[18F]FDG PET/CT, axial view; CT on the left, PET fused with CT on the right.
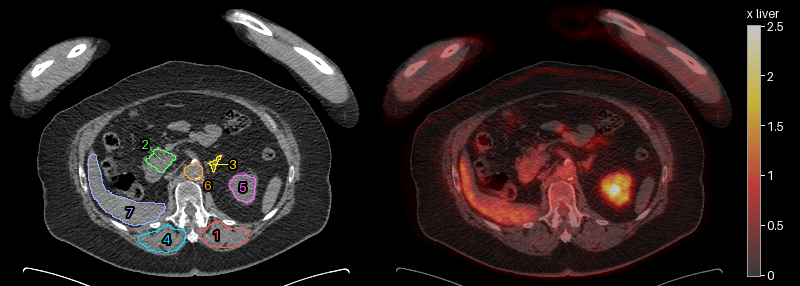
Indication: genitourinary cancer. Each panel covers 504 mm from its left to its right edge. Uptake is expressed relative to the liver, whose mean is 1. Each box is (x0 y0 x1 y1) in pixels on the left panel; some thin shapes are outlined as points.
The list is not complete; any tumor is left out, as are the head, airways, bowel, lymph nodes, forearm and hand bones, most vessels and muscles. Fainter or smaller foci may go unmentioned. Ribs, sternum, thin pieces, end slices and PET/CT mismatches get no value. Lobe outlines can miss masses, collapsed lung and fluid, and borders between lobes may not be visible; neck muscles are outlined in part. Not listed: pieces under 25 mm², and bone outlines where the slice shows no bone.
Abdominal level.
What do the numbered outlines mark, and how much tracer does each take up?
1: left paraspinal muscles, about 0.2 x liver
2: pancreas, about 0.6 x liver
3: left adrenal
4: right paraspinal muscles, about 0.2 x liver
5: left kidney, about 1.8 x liver
6: aorta, about 0.9 x liver
7: liver, here 0.9 times the whole liver's mean
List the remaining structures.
Spleen: (261 174 281 212)
IVC: (165 174 170 178)
Right psoas muscle: (169 202 171 208)
Vertebrae (parts of two levels): (167 182 213 226) and (196 219 202 226) and (188 230 196 242); about 0.6 x liver
Right ribs: (79 166 86 189) and (112 221 126 230) and (150 222 159 227)
Left ribs: (290 166 293 181) and (263 209 276 219) and (224 220 235 224)
Increased uptake in or close to the left kidney lies at (236 185 245 195); peak above the display maximum of 2.5 x liver.